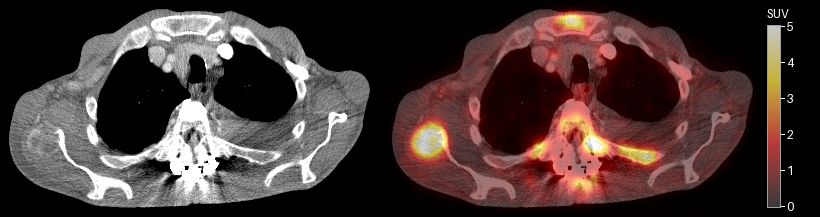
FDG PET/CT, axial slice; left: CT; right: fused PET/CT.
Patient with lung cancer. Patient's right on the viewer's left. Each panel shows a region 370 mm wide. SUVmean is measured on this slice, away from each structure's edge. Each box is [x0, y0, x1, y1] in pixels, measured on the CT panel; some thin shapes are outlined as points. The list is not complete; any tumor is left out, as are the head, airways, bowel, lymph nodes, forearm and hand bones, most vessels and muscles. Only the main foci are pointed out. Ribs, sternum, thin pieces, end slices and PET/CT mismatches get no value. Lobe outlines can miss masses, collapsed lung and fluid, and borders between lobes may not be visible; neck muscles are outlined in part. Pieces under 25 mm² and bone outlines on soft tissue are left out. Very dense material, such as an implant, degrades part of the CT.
The slice passes through the chest.
The left upper lobe is at [215, 43, 294, 121], SUVmean about 0.3. The right upper lobe is at [99, 49, 182, 153], SUVmean about 0.4. Left thyroid lobe: [194, 44, 218, 65]. Right thyroid lobe: [175, 43, 193, 67]. Left deep back muscles, [196, 176, 221, 187], overlapped by the focus. The right deep back muscles are at [159, 175, 186, 192], SUVmean about 1.1. Left clavicle: [207, 29, 224, 41]. Right clavicle at [155, 33, 170, 40]. The left scapula is at outline 331,112 343,113 346,118 332,126 328,140 313,155 309,168 315,178 304,182 297,164 277,172 267,184 266,178 273,169 292,159 305,158 324,141. The right scapula is at outline 58,129 63,132 67,154 76,164 96,174 120,177 129,185 131,195 127,197 122,189 109,187 101,198 90,198 92,180 65,157 56,139. Sternum at [154, 15, 219, 36]. Vertebrae (parts of two levels) at [175, 122, 191, 131] and [198, 122, 208, 131] and [175, 136, 185, 148] and [158, 156, 165, 159]. The right ribs are at outline 138,27 144,28 139,34 146,37 143,41 145,44 139,49 123,51 114,62 115,54 123,43 128,41 125,38 131,37 132,32 137,31 and [86, 97, 96, 119] and [88, 126, 97, 144] and outline 167,133 170,140 152,158 144,156 140,161 122,168 112,167 100,158 140,154 156,145. Left ribs: outline 235,24 240,24 242,29 256,34 257,40 261,41 267,49 269,56 263,53 256,44 243,44 232,38 231,31 235,29 and [295, 82, 305, 98] and [292, 122, 304, 138] and outline 216,134 237,146 278,152 279,155 265,162 251,161 226,151 215,141.
There is a focus of increased uptake in the chest, near the midline, next to a left rib and the spine (peak over SUV 5, where the scale ends), at [199, 129, 224, 154]. A focus of increased uptake lies at the level of the chest, 14 cm right of the midline, next to the right scapula, at [29, 122, 60, 158]; peak over SUV 5, where the scale ends. Focal uptake at the edge of the sternum, at [179, 14, 196, 23]: peak SUV 4.9 in this picture. A focus of increased uptake lies in a left rib, at [255, 153, 268, 159]; peak SUV 4.6 in this picture. Focal uptake in the chest, left of the midline, next to a left rib, at [259, 159, 272, 164]: peak SUV 3.4 in this picture. There is a focus of increased uptake at the edge of the left deep back muscles (peak SUV 3.4 in this picture), at [189, 175, 212, 189].